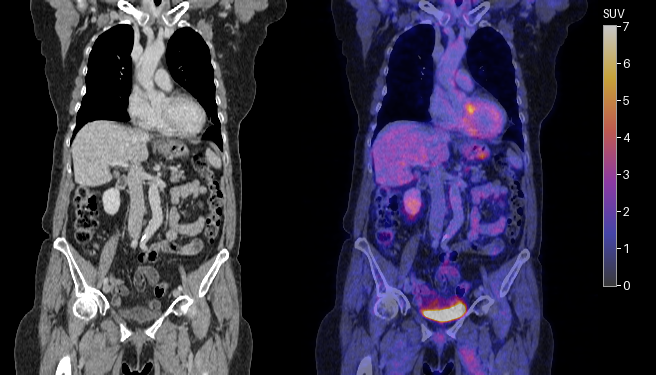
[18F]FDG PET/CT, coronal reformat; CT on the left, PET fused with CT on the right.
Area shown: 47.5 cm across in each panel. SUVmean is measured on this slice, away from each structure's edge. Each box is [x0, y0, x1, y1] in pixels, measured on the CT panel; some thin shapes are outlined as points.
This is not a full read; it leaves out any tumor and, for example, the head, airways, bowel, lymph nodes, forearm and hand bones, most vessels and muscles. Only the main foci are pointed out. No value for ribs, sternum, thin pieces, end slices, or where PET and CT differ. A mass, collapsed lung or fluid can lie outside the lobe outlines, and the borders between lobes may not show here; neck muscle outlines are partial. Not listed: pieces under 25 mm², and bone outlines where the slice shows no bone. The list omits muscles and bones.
The plane lies in the middle of the trunk.
Anatomy and uptake:
- Urinary bladder: [120, 307, 160, 321]; peak over SUV 7, where the scale ends
- Right kidney: [102, 187, 119, 215]; SUVmean about 3.1
- Liver: [71, 120, 149, 185]; SUVmean about 2.2
- Left lower lobe: [204, 126, 221, 149]
- Right lower lobe: outline 81,105 90,105 100,111 109,112 110,114 122,114 128,117 120,121 119,119 93,119 92,121 87,121 73,136 77,123 77,111; SUVmean about 0.3
- Right middle lobe: [82, 86, 130, 115]; SUVmean about 0.4
- Left upper lobe: [166, 28, 219, 125]; SUVmean about 0.4
- Right upper lobe: [85, 24, 132, 89]; SUVmean about 0.4
- Pancreas: [170, 172, 184, 181]
- Spleen: [206, 150, 220, 168]; SUVmean about 1.4
- Stomach: [163, 142, 187, 158]; SUVmean about 2.5; within 1 cm of its outline or inside it: peak SUV 4.8 in this picture
- Left thyroid lobe: [154, 4, 162, 16]
- Right thyroid lobe: [143, 0, 153, 16]
- Myocardium: outline 173,94 186,94 193,97 203,107 205,125 197,134 179,136 178,134 173,134 163,125 159,111 167,114 173,125 181,131 194,131 202,121 201,112 189,100 183,98 182,100 171,102 167,97; SUVmean about 2.2
- Right atrium: [127, 92, 158, 128]; SUVmean about 1.5
- Left ventricle: [159, 99, 201, 130]; SUVmean about 2.4
- Right ventricle: outline 159,116 162,125 168,131 170,131 170,134 164,134 163,132 160,132 153,126 155,125
- Aorta: [138, 41, 164, 104] and [146, 182, 161, 230]; SUVmean about 1.6
- Left common iliac artery: [140, 232, 152, 248]
- Left external iliac or femoral artery: [177, 285, 181, 290]
- Right iliac artery: [131, 238, 137, 248]
- Right external iliac artery: [103, 277, 108, 284]
- Left external iliac or femoral vein: [173, 289, 179, 295]
- Right iliac vein: [103, 283, 109, 291]
- Inferior vena cava: [127, 159, 144, 233] and [135, 129, 148, 141]; SUVmean about 1.4
- Portal and splenic vein: [108, 161, 128, 168] and [170, 167, 176, 171]
- Pulmonary artery: [154, 69, 170, 89]; SUVmean about 1.8